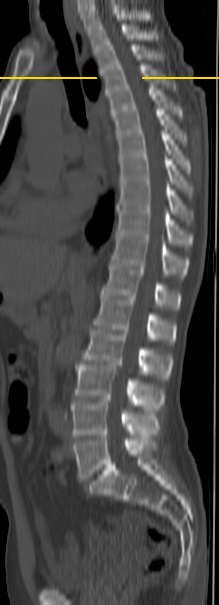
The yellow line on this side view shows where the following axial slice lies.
The slice is at T4.
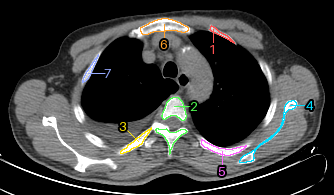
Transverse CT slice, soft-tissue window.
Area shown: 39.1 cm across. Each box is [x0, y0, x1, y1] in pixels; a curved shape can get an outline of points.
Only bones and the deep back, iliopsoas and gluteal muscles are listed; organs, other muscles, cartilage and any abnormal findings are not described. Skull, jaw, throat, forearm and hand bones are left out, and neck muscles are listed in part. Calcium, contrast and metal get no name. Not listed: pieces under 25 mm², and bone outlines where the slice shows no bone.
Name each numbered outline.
1: left 2nd rib
2: T4 vertebra
3: right 5th rib
4: left scapula
5: left 5th rib
6: sternum
7: right 2nd rib
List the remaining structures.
Part of T5: [145, 138, 153, 146]
Left 3rd rib: [260, 62, 271, 82]
Left 4th rib: [265, 102, 275, 124]
Right 3rd rib: [75, 107, 83, 122]
Right 4th rib: [87, 134, 103, 146]
Right scapula: outline 44,117 55,118 60,137 76,152 98,160 110,158 115,166 99,162 88,164 82,171 76,169 75,154 61,142 52,126 43,124
Left deep back muscles: [175, 138, 200, 158]
Right deep back muscles: [141, 137, 165, 159]